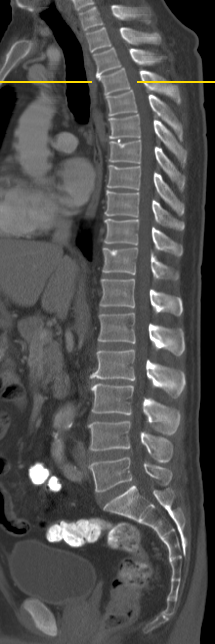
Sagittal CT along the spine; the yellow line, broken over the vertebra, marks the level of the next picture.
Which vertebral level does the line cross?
The line runs through the body of T4.
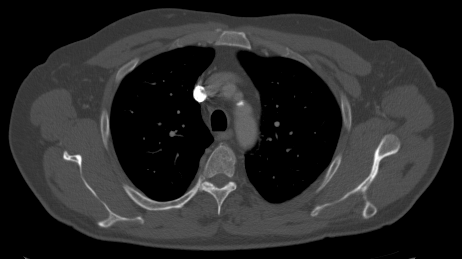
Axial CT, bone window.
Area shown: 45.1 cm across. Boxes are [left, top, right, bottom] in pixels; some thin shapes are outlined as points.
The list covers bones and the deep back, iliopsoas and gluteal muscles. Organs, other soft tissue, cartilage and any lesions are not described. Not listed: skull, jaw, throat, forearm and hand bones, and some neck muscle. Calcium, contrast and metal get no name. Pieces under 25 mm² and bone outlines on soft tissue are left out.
| Structure | Location |
|---|---|
| T4 | [204, 144, 235, 177] and outline 229,183 234,183 235,188 223,199 219,212 215,197 202,187 220,188 |
| left rib 2 | [282, 49, 311, 66] |
| left rib 3 | [342, 98, 351, 131] |
| left rib 4 | [316, 156, 340, 192] |
| right rib 3 | [116, 59, 137, 81] |
| right rib 4 | [101, 112, 109, 149] |
| right rib 5 | outline 200,175 202,180 198,191 178,208 144,208 125,189 129,187 145,198 166,203 186,194 |
| sternum | [218, 31, 249, 48] |
| left scapula | outline 389,134 397,138 399,148 381,161 378,178 365,194 375,212 366,218 361,216 365,200 359,194 312,215 317,206 338,200 367,176 374,149 |
| right scapula | outline 65,151 81,156 84,179 112,211 127,218 140,217 142,222 119,221 109,226 100,225 99,222 108,216 108,212 85,185 78,165 64,159 |
| left paraspinal muscles | [225, 195, 257, 223] |
| right paraspinal muscles | [185, 195, 215, 223] |